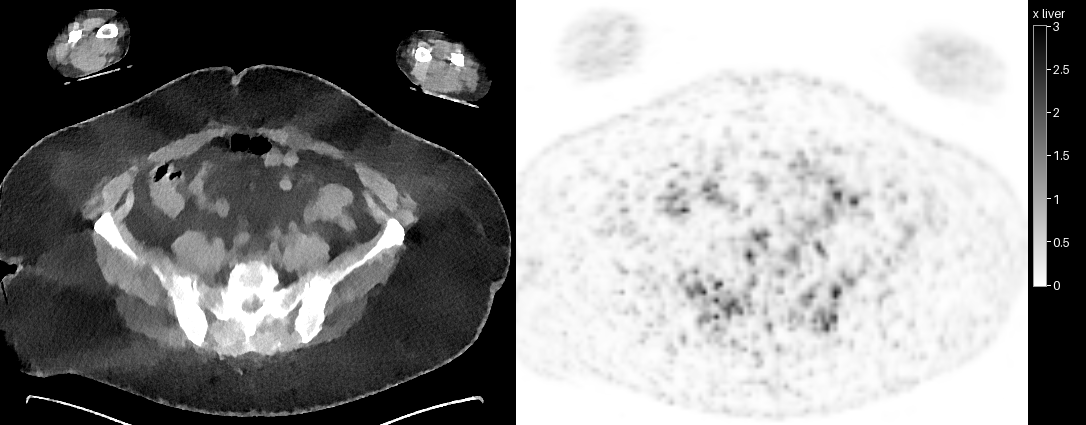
18F-FDG PET/CT, axial slice; left: CT; right: PET, darker meaning more uptake.
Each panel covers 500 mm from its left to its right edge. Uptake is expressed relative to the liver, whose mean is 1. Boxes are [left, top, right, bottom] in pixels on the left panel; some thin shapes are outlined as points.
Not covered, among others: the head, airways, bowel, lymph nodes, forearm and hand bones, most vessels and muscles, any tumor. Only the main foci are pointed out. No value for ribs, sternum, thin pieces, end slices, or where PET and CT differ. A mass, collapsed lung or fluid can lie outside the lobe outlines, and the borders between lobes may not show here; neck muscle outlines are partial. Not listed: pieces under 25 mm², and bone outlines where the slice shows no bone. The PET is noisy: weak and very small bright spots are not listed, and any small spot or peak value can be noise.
Pelvic level.
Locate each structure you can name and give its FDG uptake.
Left iliac artery at [281, 233, 287, 239]. Right iliac artery at [212, 237, 222, 248]. The left iliac vein is at [264, 248, 280, 262]. Right iliac vein: [217, 249, 227, 262]. Left deep back muscles, [255, 320, 294, 353], mean uptake 0.2 times the liver's. Right deep back muscles [211, 322, 243, 353]: mean uptake 0.3 times the liver's. Left gluteus maximus, [329, 303, 367, 331], mean uptake 0.2 times the liver's. The right gluteus maximus is at [114, 295, 180, 344], mean uptake 0.2 times the liver's. The left gluteus medius is at [329, 248, 399, 310], mean uptake 0.3 times the liver's. The right gluteus medius is at [94, 238, 173, 310], mean uptake 0.3 times the liver's. The left iliopsoas is at [283, 229, 380, 273], mean uptake 0.4 times the liver's. Right iliopsoas, [123, 231, 219, 273], mean uptake 0.2 times the liver's. The left ilium is at outline 391,217 403,227 400,246 390,247 336,282 324,303 320,330 309,341 302,342 296,319 310,292 312,280 331,276 358,262 378,244, mean uptake 1.0 times the liver's. Right ilium, outline 103,213 109,213 115,229 136,254 164,274 189,279 192,299 206,322 200,345 190,341 184,332 169,290 150,267 133,261 95,232 93,224, mean uptake 0.8 times the liver's. The sacrum is at [193, 280, 309, 336], mean uptake 0.8 times the liver's. The vertebra is at [233, 262, 277, 284].